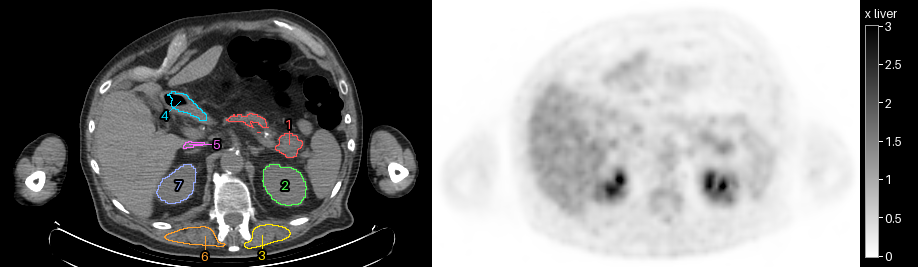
[18F]FDG PET/CT, transverse slice; left: CT; right: PET, darker meaning more uptake.
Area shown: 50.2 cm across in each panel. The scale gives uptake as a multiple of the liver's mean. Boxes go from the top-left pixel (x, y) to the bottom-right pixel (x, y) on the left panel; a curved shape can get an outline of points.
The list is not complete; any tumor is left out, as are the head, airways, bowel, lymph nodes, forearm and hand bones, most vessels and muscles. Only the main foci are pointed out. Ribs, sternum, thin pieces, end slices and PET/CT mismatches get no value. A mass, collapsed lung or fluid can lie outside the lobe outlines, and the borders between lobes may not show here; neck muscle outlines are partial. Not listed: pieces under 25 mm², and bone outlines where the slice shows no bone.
Abdominal level.
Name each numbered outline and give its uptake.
1: pancreas, mean uptake 1.1 times the liver's
2: left kidney, mean uptake 1.7 times the liver's
3: left deep back muscles, mean uptake 0.3 times the liver's
4: stomach, mean uptake 0.4 times the liver's
5: inferior vena cava
6: right deep back muscles, mean uptake 0.3 times the liver's
7: right kidney, mean uptake 1.9 times the liver's
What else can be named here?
Left adrenal gland: (249, 146) to (264, 156)
Right adrenal gland: (185, 149) to (198, 153)
Gallbladder: (138, 94) to (160, 107)
Liver: (94, 90) to (189, 216) and (169, 46) to (221, 86) and (135, 82) to (163, 97); mean uptake on this slice 1.1 times the whole liver's mean
Spleen: (306, 130) to (341, 198); mean uptake 0.6 times the liver's
Aorta: (220, 149) to (243, 172); mean uptake 0.8 times the liver's
Portal and splenic vein: (184, 127) to (201, 138) and (258, 137) to (275, 147)
Left humerus: (388, 163) to (407, 182); mean uptake 0.1 times the liver's
Right humerus: (26, 171) to (44, 191); mean uptake 0.1 times the liver's
Vertebrae (parts of two levels): (215, 178) to (250, 240) and (230, 247) to (237, 250); mean uptake 0.8 times the liver's
Right ribs: (100, 81) to (110, 93) and (89, 120) to (93, 131) and (91, 160) to (97, 172) and (113, 201) to (127, 212) and (152, 223) to (169, 228)
Left ribs: (340, 81) to (346, 93) and (345, 114) to (349, 123) and (348, 140) to (353, 150) and (331, 182) to (340, 196) and (290, 218) to (308, 224)
Increased uptake in or close to the left kidney lies at (273, 173) to (282, 190) and (284, 179) to (294, 193); brightest of these: peak above 3 times the liver's mean, the top of the scale. Increased uptake in or close to the right kidney lies at (173, 173) to (192, 196); peak above 3 times the liver's mean, the top of the scale.